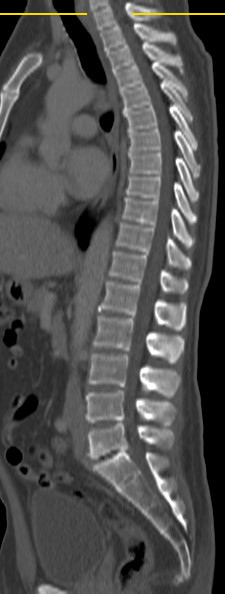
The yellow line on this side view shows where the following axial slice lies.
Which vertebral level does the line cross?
The slice is at T1.
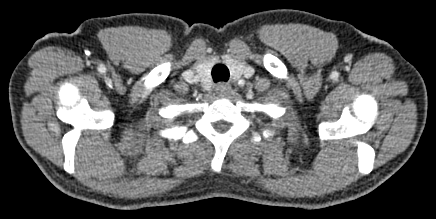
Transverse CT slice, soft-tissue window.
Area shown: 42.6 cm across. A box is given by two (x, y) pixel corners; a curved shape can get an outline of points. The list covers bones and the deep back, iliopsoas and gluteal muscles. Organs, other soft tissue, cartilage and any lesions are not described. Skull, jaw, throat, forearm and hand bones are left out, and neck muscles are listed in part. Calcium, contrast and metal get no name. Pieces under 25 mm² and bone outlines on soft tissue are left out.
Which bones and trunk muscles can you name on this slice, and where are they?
Structures:
T1 vertebra: outline (217, 101) (230, 102) (250, 122) (228, 144) (217, 171) (212, 168) (217, 148) (195, 126) (195, 122)
Part of T2: (183, 130)-(196, 143) and (254, 136)-(259, 140)
Left 1st rib: (247, 104)-(283, 117)
Right 1st rib: (160, 105)-(194, 117)
Right 2nd rib: (163, 125)-(187, 138)
Left clavicle: (263, 54)-(286, 78)
Right clavicle: (144, 63)-(170, 88)
Left humerus: (350, 94)-(377, 123)
Right humerus: (57, 82)-(82, 105)
Left scapula: outline (349, 104) (360, 121) (371, 124) (358, 136) (374, 151) (373, 165) (365, 173) (359, 170) (357, 149) (351, 140) (324, 139) (319, 133) (322, 122) (338, 120)
Right scapula: outline (82, 97) (92, 110) (110, 110) (113, 118) (108, 127) (85, 130) (80, 134) (74, 149) (73, 171) (69, 172) (64, 166) (62, 139) (71, 126) (58, 116) (57, 110) (59, 105) (70, 106)
Left deep back muscles: (228, 139)-(257, 171)
Right deep back muscles: (180, 139)-(213, 168)